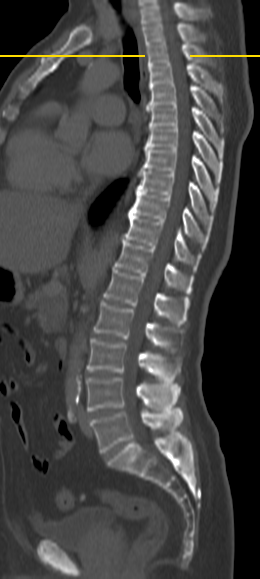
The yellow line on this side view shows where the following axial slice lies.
The line crosses the T3 vertebral body.
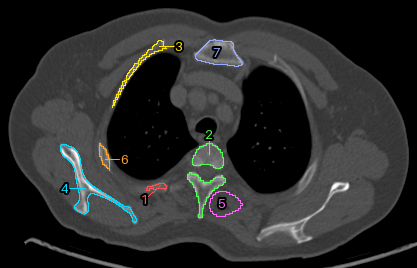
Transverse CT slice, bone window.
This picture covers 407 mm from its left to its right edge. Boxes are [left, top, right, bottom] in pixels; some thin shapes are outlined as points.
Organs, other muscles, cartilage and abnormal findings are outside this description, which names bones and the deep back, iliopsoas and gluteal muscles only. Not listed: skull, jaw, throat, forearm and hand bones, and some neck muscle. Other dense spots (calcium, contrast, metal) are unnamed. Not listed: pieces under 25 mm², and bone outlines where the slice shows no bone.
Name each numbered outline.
1: right 4th rib
2: T3 vertebra
3: right 2nd rib
4: right scapula
5: left deep back muscles
6: right 3rd rib
7: sternum
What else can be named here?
Part of T4: [170, 185, 180, 188]
Left 2nd rib: [270, 55, 306, 107]
Left 3rd rib: [295, 160, 315, 194]
Left scapula: outline 336,181 346,181 349,186 345,191 333,194 325,206 306,222 303,230 310,239 298,242 283,232 258,238 262,229 270,225 297,220 317,210
Right deep back muscles: [164, 186, 195, 213]